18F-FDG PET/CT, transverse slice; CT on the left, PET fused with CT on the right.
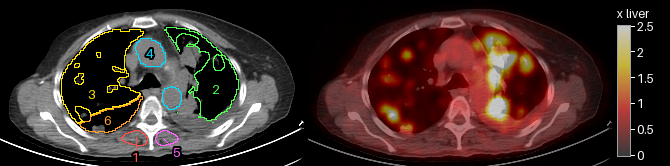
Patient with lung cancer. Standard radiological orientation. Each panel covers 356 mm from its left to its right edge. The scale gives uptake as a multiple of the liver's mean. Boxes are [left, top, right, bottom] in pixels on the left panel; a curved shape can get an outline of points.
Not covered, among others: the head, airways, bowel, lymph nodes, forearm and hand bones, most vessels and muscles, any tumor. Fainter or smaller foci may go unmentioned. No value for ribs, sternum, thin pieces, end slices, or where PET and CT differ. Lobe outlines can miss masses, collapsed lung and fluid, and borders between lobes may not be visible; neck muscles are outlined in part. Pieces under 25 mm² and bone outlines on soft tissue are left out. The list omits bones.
The slice passes through the chest.
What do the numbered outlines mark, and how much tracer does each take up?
1: right deep back muscles, mean uptake 0.4 times the liver's
2: left upper lobe, mean uptake 0.4 times the liver's outside the focus
3: right upper lobe, mean uptake 0.4 times the liver's
4: aorta, mean uptake 0.8 times the liver's
5: left deep back muscles, mean uptake 0.4 times the liver's
6: right lower lobe, mean uptake 0.4 times the liver's outside the focus
An area of increased uptake lies in the chest, left of the midline, next to the left upper lobe, covering [174, 33, 209, 92]; peak above 2.5 times the liver's mean, the top of the scale. A focus of increased uptake lies in the chest, left of the midline, next to the left upper lobe and the aorta, at [177, 95, 201, 121]; peak above 2.5 times the liver's mean, the top of the scale. Focal uptake in the right lung field, in or next to the right upper lobe, at [73, 105, 90, 122]: peak above 2.5 times the liver's mean, the top of the scale. There is a focus of increased uptake at the edge of the left upper lobe (peak uptake 2.4 times the liver's mean), at [212, 54, 224, 72]. Focal uptake in the right lower lobe, at [96, 125, 102, 129]: peak uptake 1.5 times the liver's mean.